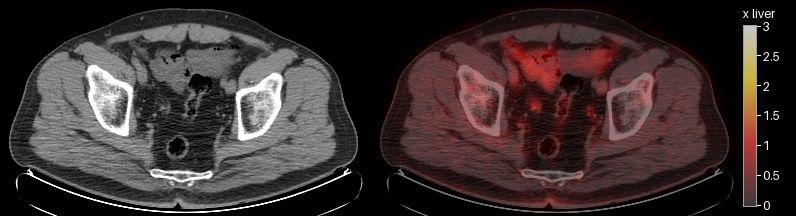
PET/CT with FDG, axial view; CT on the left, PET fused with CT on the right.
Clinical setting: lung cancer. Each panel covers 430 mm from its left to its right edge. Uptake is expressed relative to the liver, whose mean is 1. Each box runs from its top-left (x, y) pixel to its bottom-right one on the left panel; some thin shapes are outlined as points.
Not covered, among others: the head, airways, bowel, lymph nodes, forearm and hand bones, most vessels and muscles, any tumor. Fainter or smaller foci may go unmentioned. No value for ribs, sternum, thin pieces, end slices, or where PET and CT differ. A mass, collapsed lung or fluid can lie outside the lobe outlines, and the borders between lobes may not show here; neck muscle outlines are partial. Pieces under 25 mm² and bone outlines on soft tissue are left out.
The slice passes through the pelvis.
| Structure | Location | Uptake |
|---|---|---|
| left external iliac artery | (221, 79) to (226, 84) | - |
| right external iliac artery | (131, 58) to (138, 67) | - |
| left external iliac vein | (222, 80) to (235, 93) | - |
| right external iliac vein | (136, 65) to (146, 85) | - |
| left gluteus maximus | (206, 133) to (332, 190) | mean uptake 0.2 times the liver's |
| right gluteus maximus | (32, 119) to (152, 189) | mean uptake 0.2 times the liver's |
| left gluteus medius | (266, 70) to (327, 145) | mean uptake 0.3 times the liver's |
| right gluteus medius | (39, 65) to (77, 131) | mean uptake 0.3 times the liver's |
| left gluteus minimus | outline (294, 70) (301, 73) (297, 103) (284, 125) (273, 135) (265, 137) (283, 105) (287, 75) | mean uptake 0.3 times the liver's |
| right gluteus minimus | (64, 63) to (98, 126) | mean uptake 0.3 times the liver's |
| left iliopsoas | (238, 52) to (288, 85) | mean uptake 0.2 times the liver's |
| right iliopsoas | (85, 48) to (133, 82) | mean uptake 0.4 times the liver's |
| left ilium and acetabulum | (236, 73) to (282, 140) | mean uptake 0.3 times the liver's |
| right ilium and acetabulum | (86, 66) to (132, 135) | mean uptake 0.4 times the liver's |
| sacrum | (150, 169) to (211, 185) | mean uptake 0.1 times the liver's |